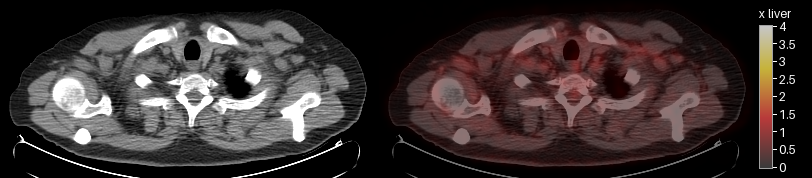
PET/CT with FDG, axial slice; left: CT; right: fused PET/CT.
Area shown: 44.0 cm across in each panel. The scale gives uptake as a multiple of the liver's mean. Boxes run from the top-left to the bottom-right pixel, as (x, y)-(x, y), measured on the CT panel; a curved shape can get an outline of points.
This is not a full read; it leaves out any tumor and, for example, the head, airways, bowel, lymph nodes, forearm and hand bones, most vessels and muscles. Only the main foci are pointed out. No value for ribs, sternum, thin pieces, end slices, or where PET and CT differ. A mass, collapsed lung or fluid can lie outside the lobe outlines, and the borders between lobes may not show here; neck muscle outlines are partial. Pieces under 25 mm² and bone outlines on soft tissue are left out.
The slice passes through the thoracic inlet.
Left upper lobe at (230, 78)-(248, 96). The left thyroid lobe is at (202, 44)-(212, 65). Right thyroid lobe at (172, 43)-(183, 60). The left deep back muscles are at (197, 108)-(221, 132), mean uptake 0.3 times the liver's. Right deep back muscles (164, 105)-(185, 129): mean uptake 0.3 times the liver's. The left clavicle is at (208, 27)-(240, 45). Right clavicle (132, 29)-(175, 55): mean uptake 0.4 times the liver's. Right humerus, (52, 76)-(86, 113), mean uptake 0.2 times the liver's. Left scapula, (280, 90)-(320, 140), mean uptake 0.2 times the liver's. The right scapula is at (71, 95)-(111, 117) and (73, 128)-(89, 143), mean uptake 0.4 times the liver's. The vertebrae (parts of two levels) are at (176, 75)-(212, 126) and (163, 99)-(172, 108) and (213, 103)-(225, 113), mean uptake 0.6 times the liver's. Right ribs: (136, 74)-(150, 87) and (170, 79)-(180, 84) and (142, 98)-(164, 105). Left ribs at (245, 68)-(259, 84) and (211, 81)-(216, 86) and (219, 91)-(265, 109).